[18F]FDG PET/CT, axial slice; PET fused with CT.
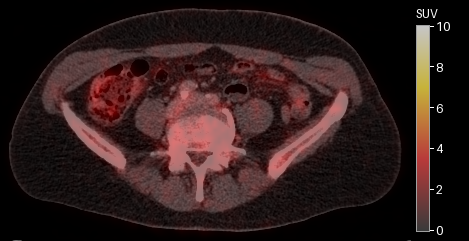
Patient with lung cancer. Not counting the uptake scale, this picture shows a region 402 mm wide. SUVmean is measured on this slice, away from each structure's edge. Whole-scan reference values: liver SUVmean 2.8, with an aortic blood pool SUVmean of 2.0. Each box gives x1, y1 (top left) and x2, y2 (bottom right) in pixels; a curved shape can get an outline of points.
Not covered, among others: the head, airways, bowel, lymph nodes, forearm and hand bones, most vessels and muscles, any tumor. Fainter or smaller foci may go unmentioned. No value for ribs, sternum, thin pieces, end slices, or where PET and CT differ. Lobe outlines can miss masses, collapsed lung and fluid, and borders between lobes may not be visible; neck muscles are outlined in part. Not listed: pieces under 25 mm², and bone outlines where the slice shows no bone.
Level of the iliac crests.
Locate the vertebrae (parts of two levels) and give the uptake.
Outline 223,109 232,117 230,143 244,150 244,154 231,157 226,165 210,163 202,178 202,199 197,200 197,177 191,164 185,160 170,169 170,156 156,157 151,152 168,149 171,126 179,120 212,117 220,127 229,126 and x1=211 y1=164 x2=219 y2=168; mean SUV 2.2.
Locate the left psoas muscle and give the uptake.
At x1=234 y1=100 x2=270 y2=133; mean SUV 0.9.
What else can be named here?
Right paraspinal muscles: x1=128 y1=166 x2=195 y2=208; mean SUV 0.8
Right common iliac vein: x1=165 y1=98 x2=184 y2=117; mean SUV 2.0, below the liver
Left gluteus medius: x1=302 y1=126 x2=336 y2=157
Right common iliac artery: x1=179 y1=80 x2=195 y2=97
Left iliac bone: outline 339,90 346,92 347,97 343,116 299,151 276,179 271,179 268,167 273,155 319,123 333,105; mean SUV 2.0
Left paraspinal muscles: x1=207 y1=169 x2=262 y2=210; mean SUV 0.8
Left common iliac artery: x1=207 y1=94 x2=221 y2=105
Left common iliac vein: x1=185 y1=94 x2=209 y2=108
Right iliac bone: outline 62,100 86,126 121,152 124,168 108,162 77,136 63,116; mean SUV 1.8
Right psoas muscle: x1=134 y1=100 x2=164 y2=136; mean SUV 1.0